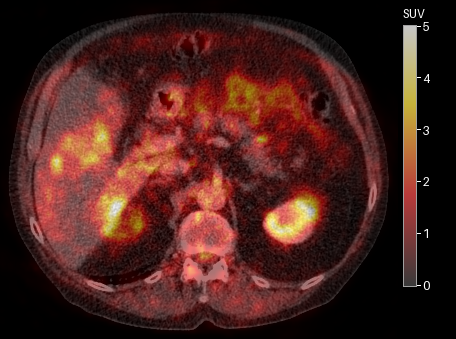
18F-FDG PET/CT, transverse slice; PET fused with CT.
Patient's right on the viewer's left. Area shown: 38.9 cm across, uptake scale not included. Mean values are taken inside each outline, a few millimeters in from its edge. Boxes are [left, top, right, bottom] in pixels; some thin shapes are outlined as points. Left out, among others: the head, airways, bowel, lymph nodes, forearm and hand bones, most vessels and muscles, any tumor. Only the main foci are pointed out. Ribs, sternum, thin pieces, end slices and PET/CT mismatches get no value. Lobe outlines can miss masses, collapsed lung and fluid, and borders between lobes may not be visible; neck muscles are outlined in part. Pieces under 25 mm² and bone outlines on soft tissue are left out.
Abdomen.
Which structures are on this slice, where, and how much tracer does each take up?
[{"structure": "left adrenal gland", "location": "[239, 180, 258, 190]"}, {"structure": "right adrenal gland", "location": "[150, 177, 169, 184]"}, {"structure": "gallbladder", "location": "[98, 118, 111, 134]"}, {"structure": "left kidney", "location": "[262, 198, 314, 242]", "uptake": "SUVmean 2.9"}, {"structure": "liver", "location": "[35, 68, 165, 267]", "uptake": "SUVmean 1.4 away from the focus"}, {"structure": "pancreas", "location": "outline 199,111 213,114 221,111 248,122 258,141 268,148 268,156 280,162 286,177 281,179 253,171 242,157 244,151 239,140 229,133 215,127 200,134 192,131 193,118", "uptake": "SUVmean 1.2"}, {"structure": "stomach", "location": "[152, 83, 186, 117]", "uptake": "SUVmean 1.7"}, {"structure": "aorta", "location": "[198, 185, 225, 210]", "uptake": "SUVmean 2.1"}, {"structure": "inferior vena cava", "location": "[159, 158, 188, 174]", "uptake": "SUVmean 1.6"}, {"structure": "portal and splenic vein", "location": "[130, 135, 181, 157] and [210, 135, 229, 147]", "uptake": "SUVmean 1.6"}, {"structure": "left deep back muscles", "location": "[213, 275, 291, 314]", "uptake": "SUVmean 1.0"}, {"structure": "right deep back muscles", "location": "[121, 279, 194, 314]", "uptake": "SUVmean 0.8"}, {"structure": "vertebrae (parts of two levels)", "location": "[180, 211, 232, 281] and [181, 257, 195, 281] and [189, 268, 220, 281] and [199, 295, 206, 301]"}, {"structure": "right ribs", "location": "[30, 217, 41, 242] and [144, 272, 160, 282] and [85, 279, 111, 290]"}, {"structure": "left ribs", "location": "[369, 182, 375, 208] and [303, 274, 323, 288] and [253, 277, 269, 287]"}]
Increased uptake in or close to the left kidney lies at [270, 220, 290, 233] and [298, 202, 315, 218]; highest among them: peak above SUV 5, the top of the scale.
There is a focus of increased uptake over the liver (peak above SUV 5, the top of the scale), at [108, 200, 122, 219].